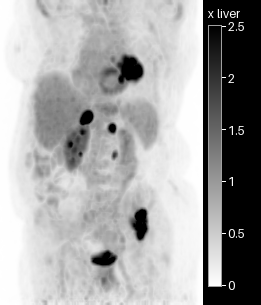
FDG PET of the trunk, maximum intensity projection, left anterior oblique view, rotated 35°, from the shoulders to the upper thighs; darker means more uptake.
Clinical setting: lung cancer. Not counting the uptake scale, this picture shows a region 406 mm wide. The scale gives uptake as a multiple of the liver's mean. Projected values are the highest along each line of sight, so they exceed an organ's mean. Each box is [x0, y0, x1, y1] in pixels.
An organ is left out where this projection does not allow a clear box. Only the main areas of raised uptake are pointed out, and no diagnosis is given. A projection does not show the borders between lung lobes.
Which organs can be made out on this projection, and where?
From top to bottom:
- Heart: [67, 54, 130, 103]; peak uptake 1.9 times the liver's mean
- Liver: [32, 74, 94, 158]; projected value about 1.1 x the liver's mean
- Spleen: [114, 97, 159, 150]; projected value about 0.8 x the liver's mean
- Left kidney: [108, 122, 136, 170]; peak above 2.5 times the liver's mean, the top of the scale
- Right kidney: [58, 119, 91, 175]; peak above 2.5 times the liver's mean, the top of the scale
- Urinary bladder: [89, 249, 119, 268]; peak above 2.5 times the liver's mean, the top of the scale
An area of increased uptake lies over the left hip bone, covering [131, 209, 148, 240]; peak above 2.5 times the liver's mean, the top of the scale. Increased uptake in the left lung field, in or next to the left lower lobe covers [114, 54, 143, 84] (peak above 2.5 times the liver's mean, the top of the scale).
There is also increased uptake at [79, 109, 93, 125] on this projection (peak above 2.5 times the liver's mean, the top of the scale).